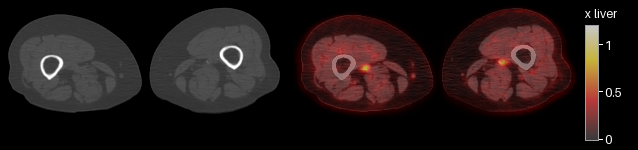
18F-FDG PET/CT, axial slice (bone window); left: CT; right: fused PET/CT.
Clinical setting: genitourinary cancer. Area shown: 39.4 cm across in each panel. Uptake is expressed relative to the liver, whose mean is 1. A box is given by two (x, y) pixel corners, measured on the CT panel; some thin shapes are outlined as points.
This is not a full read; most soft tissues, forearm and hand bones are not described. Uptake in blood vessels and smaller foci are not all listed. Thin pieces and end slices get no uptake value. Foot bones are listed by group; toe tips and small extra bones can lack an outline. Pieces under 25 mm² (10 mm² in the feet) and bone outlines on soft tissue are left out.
Thigh level.
Structures:
- Left femur: (219, 45)-(243, 69); about 0.1 x liver
- Right femur: (40, 54)-(63, 79); about 0.2 x liver